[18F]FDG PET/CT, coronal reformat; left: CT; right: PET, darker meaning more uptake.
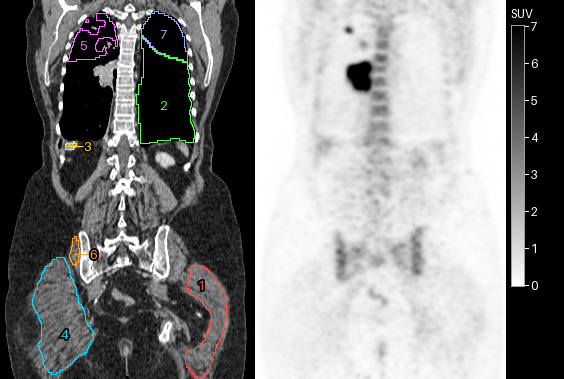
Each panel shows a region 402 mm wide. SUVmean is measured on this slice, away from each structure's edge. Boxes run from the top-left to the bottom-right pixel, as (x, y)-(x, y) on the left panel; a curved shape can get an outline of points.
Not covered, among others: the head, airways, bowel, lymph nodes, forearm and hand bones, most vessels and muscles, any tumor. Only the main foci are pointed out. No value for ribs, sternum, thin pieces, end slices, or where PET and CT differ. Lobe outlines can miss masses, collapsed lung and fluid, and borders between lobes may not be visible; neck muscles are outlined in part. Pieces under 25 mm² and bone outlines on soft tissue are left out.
The plane lies in the back part of the trunk.
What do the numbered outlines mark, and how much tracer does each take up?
1: left gluteus maximus, SUVmean 0.7
2: left lower lobe, SUVmean 0.5
3: liver
4: right gluteus maximus, SUVmean 0.6
5: right upper lobe, SUVmean 0.6
6: right gluteus medius, SUVmean 0.8
7: left upper lobe, SUVmean 0.5
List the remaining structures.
Left kidney: (155, 152)-(174, 168)
Right lower lobe: (59, 47)-(118, 138); SUVmean 0.7
Spleen: (177, 144)-(188, 157)
Left deep back muscles: (127, 184)-(156, 228) and (133, 0)-(145, 7); SUVmean 0.8
Right deep back muscles: (84, 189)-(116, 239) and (110, 0)-(124, 8); SUVmean 0.8
Left gluteus medius: (168, 231)-(189, 273); SUVmean 0.7
Left ilium: (153, 225)-(168, 277); SUVmean 3.1
Left ischium: (158, 321)-(170, 342); SUVmean 1.3
Right ilium: (79, 231)-(95, 282); SUVmean 3.1
Sacrum: (129, 240)-(153, 271) and (92, 244)-(114, 275) and (113, 255)-(130, 267); SUVmean 2.3
Left scapula: outline (191, 0) (192, 2) (193, 0) (198, 0) (199, 2) (201, 25) (209, 41) (212, 56) (209, 80) (205, 85) (204, 79) (207, 72) (208, 54) (199, 17) (196, 9) (190, 5); SUVmean 1.8
Right scapula: outline (58, 0) (64, 0) (64, 3) (68, 6) (76, 6) (77, 10) (76, 8) (73, 10) (69, 8) (58, 23) (56, 40) (51, 45) (48, 54) (48, 83) (45, 83) (44, 69) (49, 45) (52, 44) (55, 38) (58, 19) (62, 14) (62, 8)
Vertebrae (parts of 16 levels): (124, 4)-(134, 10) and (113, 9)-(126, 18) and (132, 11)-(143, 20) and (120, 24)-(135, 38) and (120, 39)-(134, 52) and (119, 53)-(133, 63) and (117, 64)-(133, 72) and (116, 75)-(133, 85) and (115, 88)-(133, 100) and (113, 103)-(134, 117) and (113, 118)-(134, 132) and (112, 135)-(120, 145) and (127, 135)-(135, 145) and (107, 154)-(118, 168) and (129, 156)-(134, 166) and (110, 169)-(114, 179) and (113, 171)-(143, 194) and (108, 189)-(112, 194) and (131, 189)-(134, 194) and (118, 197)-(124, 209) and (118, 216)-(125, 226) and (108, 231)-(135, 243); SUVmean 3.2
Right ribs: (103, 8)-(111, 12) and (77, 15)-(85, 23) and (116, 23)-(120, 27) and (68, 32)-(72, 38) and (65, 43)-(69, 50) and (63, 56)-(66, 61) and (62, 68)-(64, 76) and (60, 84)-(62, 91) and (59, 101)-(62, 110) and (56, 124)-(59, 132) and (108, 139)-(110, 145) and (60, 156)-(62, 162)
Left ribs: (146, 9)-(149, 14) and (179, 19)-(184, 25) and (136, 24)-(140, 29) and (186, 36)-(189, 40) and (188, 49)-(191, 55) and (188, 64)-(192, 70) and (190, 77)-(194, 85) and (190, 92)-(194, 98) and (192, 109)-(195, 115) and (196, 133)-(198, 142) and (185, 163)-(189, 170)
A focus of increased uptake lies in the right lung field, in or next to the right lower lobe, at (91, 60)-(117, 91); peak above SUV 7, the top of the scale. A focus of increased uptake lies in the right lung field, in or next to the right upper lobe, at (91, 28)-(96, 33); peak SUV 5.8 in this picture.